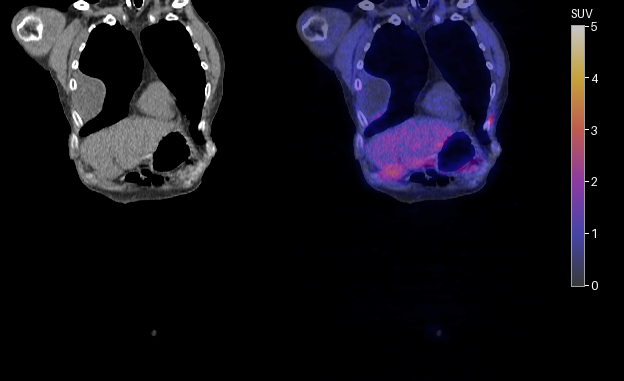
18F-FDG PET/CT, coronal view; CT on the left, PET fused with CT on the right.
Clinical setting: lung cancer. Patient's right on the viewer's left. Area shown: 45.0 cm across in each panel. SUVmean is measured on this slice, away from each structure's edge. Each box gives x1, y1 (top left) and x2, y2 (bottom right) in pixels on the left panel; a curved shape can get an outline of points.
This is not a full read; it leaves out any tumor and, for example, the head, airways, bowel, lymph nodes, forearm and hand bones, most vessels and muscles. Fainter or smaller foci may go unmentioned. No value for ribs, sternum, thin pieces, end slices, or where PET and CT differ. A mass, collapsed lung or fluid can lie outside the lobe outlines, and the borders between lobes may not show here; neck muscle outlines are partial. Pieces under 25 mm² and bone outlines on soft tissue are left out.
The plane lies in the front part of the trunk.
Liver x1=81 y1=118 x2=175 y2=177: SUVmean about 1.6. Left lower lobe at x1=191 y1=131 x2=195 y2=140. Right middle lobe, outline 123,84 137,84 132,90 125,115 115,123 104,125 100,129 92,130 87,134 80,134 87,122 94,120 104,110 104,99 107,97 107,90, SUVmean about 0.3. Left upper lobe, x1=141 y1=21 x2=204 y2=140, SUVmean about 0.2. Right upper lobe x1=79 y1=24 x2=142 y2=89: SUVmean about 0.3. The stomach is at x1=148 y1=130 x2=190 y2=172, SUVmean about 0.6. Left thyroid lobe at x1=144 y1=0 x2=148 y2=3. The right ventricle is at x1=137 y1=81 x2=174 y2=119, SUVmean about 0.7. The left clavicle is at x1=173 y1=0 x2=187 y2=8 and x1=151 y1=17 x2=153 y2=20. Right clavicle, x1=74 y1=0 x2=87 y2=10, SUVmean about 0.4. The right humerus is at x1=17 y1=15 x2=42 y2=40, SUVmean about 0.4. The right ribs are at x1=104 y1=15 x2=115 y2=25 and x1=88 y1=24 x2=94 y2=31 and x1=79 y1=43 x2=84 y2=52 and x1=72 y1=62 x2=77 y2=68 and x1=69 y1=79 x2=75 y2=89 and x1=73 y1=113 x2=82 y2=125 and x1=72 y1=137 x2=76 y2=147. The left ribs are at x1=165 y1=13 x2=176 y2=20 and x1=186 y1=26 x2=191 y2=35 and x1=194 y1=43 x2=198 y2=50 and x1=200 y1=62 x2=206 y2=68 and x1=205 y1=84 x2=209 y2=98 and x1=198 y1=122 x2=203 y2=130 and x1=212 y1=146 x2=214 y2=149.